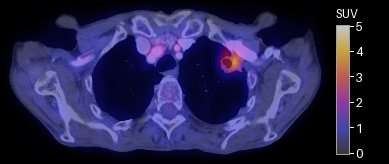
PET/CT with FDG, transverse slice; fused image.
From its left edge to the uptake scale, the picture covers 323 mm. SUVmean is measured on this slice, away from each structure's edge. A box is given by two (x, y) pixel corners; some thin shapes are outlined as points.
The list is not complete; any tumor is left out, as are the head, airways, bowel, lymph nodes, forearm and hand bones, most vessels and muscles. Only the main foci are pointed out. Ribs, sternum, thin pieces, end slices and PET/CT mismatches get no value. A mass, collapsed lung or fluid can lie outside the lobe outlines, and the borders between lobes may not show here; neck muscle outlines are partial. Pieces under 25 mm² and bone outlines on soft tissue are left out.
Thoracic level.
On this slice:
Left upper lobe: (178, 38)-(246, 122); SUVmean about 0.4
Right upper lobe: (93, 36)-(162, 120); SUVmean about 0.4
Left deep back muscles: (173, 124)-(195, 142); SUVmean about 0.9
Right deep back muscles: (138, 124)-(163, 142); SUVmean about 0.8
Left clavicle: (181, 18)-(202, 39); SUVmean about 0.9
Right clavicle: (131, 15)-(153, 35); SUVmean about 0.9
Right humerus: (36, 71)-(47, 81)
Left scapula: outline (284, 70) (297, 76) (299, 86) (296, 91) (286, 93) (280, 98) (275, 116) (268, 121) (270, 130) (275, 136) (264, 139) (266, 128) (263, 123) (247, 134) (245, 124) (228, 138) (223, 147) (225, 139) (234, 128) (250, 119) (252, 121) (248, 128) (250, 129) (265, 113) (272, 102) (277, 81); SUVmean about 0.7
Right scapula: outline (49, 71) (55, 74) (66, 101) (79, 117) (105, 125) (115, 132) (115, 140) (105, 129) (93, 132) (72, 119) (68, 124) (75, 128) (75, 132) (70, 134) (73, 140) (62, 138) (66, 130) (56, 99) (35, 90) (36, 82); SUVmean about 0.7
Sternum: (171, 11)-(189, 26) and (153, 15)-(163, 25)
Vertebra: (156, 78)-(182, 109) and outline (155, 113) (159, 113) (164, 120) (169, 121) (176, 116) (183, 116) (185, 119) (178, 123) (167, 137) (166, 130) (149, 117) (145, 122) (140, 122) (146, 116); SUVmean about 1.2
Right ribs: (101, 25)-(126, 54) and (86, 76)-(91, 91) and (90, 104)-(100, 117) and (115, 120)-(131, 130)
Left ribs: (209, 22)-(227, 45) and (247, 72)-(256, 88) and (247, 96)-(254, 109) and (226, 118)-(242, 129)
Focal uptake in the chest, left of the midline, at (224, 54)-(240, 68): peak SUV 3.9 in this picture.